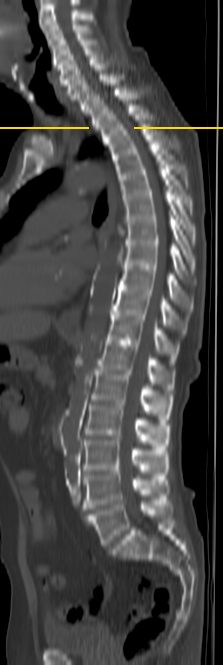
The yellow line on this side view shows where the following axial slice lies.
Level: T2.
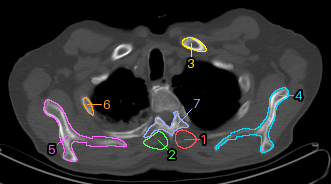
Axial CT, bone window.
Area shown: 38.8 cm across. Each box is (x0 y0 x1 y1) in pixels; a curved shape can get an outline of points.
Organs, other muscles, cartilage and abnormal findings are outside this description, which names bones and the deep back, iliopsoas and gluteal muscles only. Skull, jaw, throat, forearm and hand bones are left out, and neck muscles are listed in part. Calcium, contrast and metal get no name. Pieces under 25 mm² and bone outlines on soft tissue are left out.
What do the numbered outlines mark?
1: left deep back muscles
2: right deep back muscles
3: left clavicle
4: left scapula
5: right scapula
6: right 2nd rib
7: T3 vertebra
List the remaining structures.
T2 vertebra: (151 87 179 111)
Left 1st rib: (212 58 232 69)
Left 2nd rib: (239 76 249 91)
Left 3rd rib: (237 102 248 118) and (180 107 188 120)
Right 1st rib: (92 74 106 84)
Right 3rd rib: outline 150,119 146,128 138,136 120,139 106,137 108,132 127,132 140,127
Right clavicle: (111 44 131 60)